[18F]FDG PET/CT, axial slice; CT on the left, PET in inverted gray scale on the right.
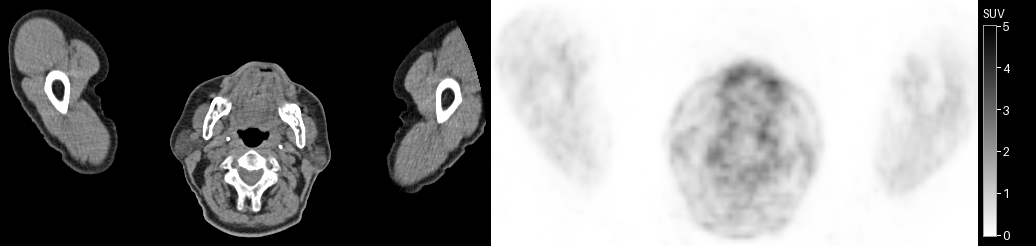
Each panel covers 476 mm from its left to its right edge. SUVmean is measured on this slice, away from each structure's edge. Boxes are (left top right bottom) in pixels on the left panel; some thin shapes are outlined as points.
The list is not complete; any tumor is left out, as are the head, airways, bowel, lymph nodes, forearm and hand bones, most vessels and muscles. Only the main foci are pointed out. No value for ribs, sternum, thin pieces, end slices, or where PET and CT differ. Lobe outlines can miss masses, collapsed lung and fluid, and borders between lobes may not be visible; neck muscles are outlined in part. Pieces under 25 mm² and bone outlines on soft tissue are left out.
Level of the upper cervical spine.
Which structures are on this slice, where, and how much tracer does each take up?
Outlined structures:
- Left humerus: (436 76 460 123); SUVmean about 0.6
- Right humerus: (45 70 69 114); SUVmean about 0.5
- Cervical vertebra: (221 150 277 209) and (269 158 278 169); SUVmean about 1.5